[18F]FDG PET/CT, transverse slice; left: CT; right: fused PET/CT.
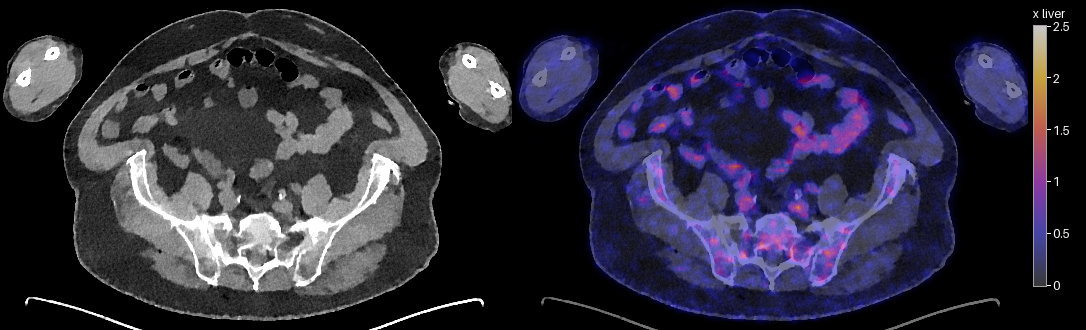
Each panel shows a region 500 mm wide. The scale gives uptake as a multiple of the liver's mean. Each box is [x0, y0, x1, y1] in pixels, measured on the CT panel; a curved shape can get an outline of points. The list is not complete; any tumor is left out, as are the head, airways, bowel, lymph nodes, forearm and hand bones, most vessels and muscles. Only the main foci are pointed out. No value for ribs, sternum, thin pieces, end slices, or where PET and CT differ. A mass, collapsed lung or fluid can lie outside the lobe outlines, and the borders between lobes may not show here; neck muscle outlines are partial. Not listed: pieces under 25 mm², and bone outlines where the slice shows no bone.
Pelvic level.
Left iliac artery at [292, 184, 300, 192]. Right iliac artery at [217, 181, 230, 189]. Left iliac vein at [274, 200, 293, 214]. The right iliac vein is at [218, 190, 233, 206]. The left deep back muscles are at [263, 270, 290, 289], mean uptake 0.3 times the liver's. The right deep back muscles are at [223, 267, 248, 288], mean uptake 0.3 times the liver's. Left gluteus maximus, [314, 244, 384, 291], mean uptake 0.3 times the liver's. The right gluteus maximus is at [141, 249, 196, 286], mean uptake 0.3 times the liver's. Left gluteus medius [328, 186, 400, 259]: mean uptake 0.2 times the liver's. Right gluteus medius [115, 195, 190, 257]: mean uptake 0.2 times the liver's. The left iliopsoas is at [300, 160, 369, 219], mean uptake 0.2 times the liver's. Right iliopsoas, [149, 169, 211, 217], mean uptake 0.2 times the liver's. Left ilium, outline 375,154 392,160 397,165 398,176 391,170 389,181 377,199 335,232 321,261 320,274 306,285 296,285 293,277 298,257 312,242 316,218 335,221 359,204 370,182, mean uptake 0.7 times the liver's. Right ilium outline 141,149 145,149 146,182 152,199 181,220 201,218 206,236 217,252 215,285 196,274 192,251 175,226 141,204 133,194 127,159: mean uptake 0.6 times the liver's. Sacrum, [202, 214, 314, 289], mean uptake 0.6 times the liver's.